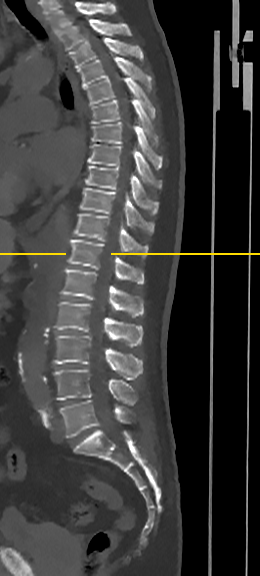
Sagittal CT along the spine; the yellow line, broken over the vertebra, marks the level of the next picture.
Level: T12.
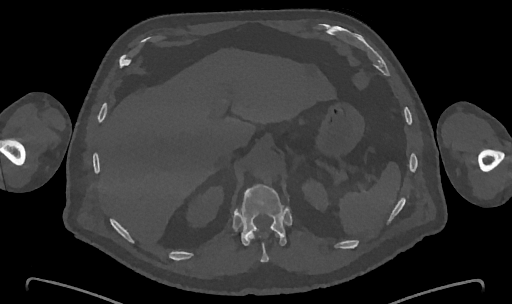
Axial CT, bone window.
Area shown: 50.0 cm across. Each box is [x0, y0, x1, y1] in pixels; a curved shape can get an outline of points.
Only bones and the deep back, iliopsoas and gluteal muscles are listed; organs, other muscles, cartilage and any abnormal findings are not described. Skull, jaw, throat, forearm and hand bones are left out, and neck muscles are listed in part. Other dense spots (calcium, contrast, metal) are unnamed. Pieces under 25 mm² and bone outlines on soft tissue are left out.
[{"structure": "part of T11", "location": "[261, 249, 268, 262]"}, {"structure": "T12 vertebra", "location": "[241, 185, 286, 245]"}, {"structure": "left 7th rib", "location": "[374, 53, 388, 76]"}, {"structure": "left 8th rib", "location": "[405, 107, 411, 123]"}, {"structure": "left 9th rib", "location": "[409, 153, 417, 171]"}, {"structure": "left 10th rib", "location": "[388, 198, 405, 223]"}, {"structure": "left 11th rib", "location": "[334, 240, 359, 248]"}, {"structure": "left 12th rib", "location": "[284, 209, 292, 225]"}, {"structure": "right 8th rib", "location": "[98, 103, 106, 122]"}, {"structure": "right 9th rib", "location": "[94, 152, 99, 172]"}, {"structure": "right 10th rib", "location": "[109, 218, 133, 242]"}, {"structure": "right 11th rib", "location": "[169, 251, 193, 260]"}, {"structure": "right 12th rib", "location": "[233, 212, 241, 230]"}, {"structure": "left humerus", "location": "[477, 149, 506, 171]"}, {"structure": "right humerus", "location": "[0, 139, 25, 165]"}, {"structure": "left deep back muscles", "location": "[271, 235, 337, 269]"}, {"structure": "right deep back muscles", "location": "[191, 241, 257, 274]"}]